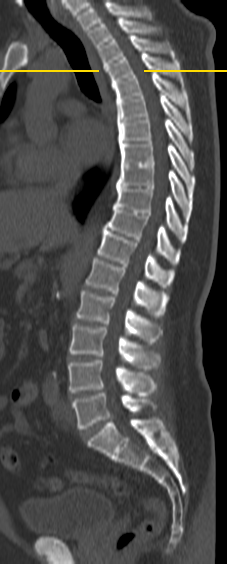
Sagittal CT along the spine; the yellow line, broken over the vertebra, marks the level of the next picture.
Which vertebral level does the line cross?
The line runs through the body of T4.
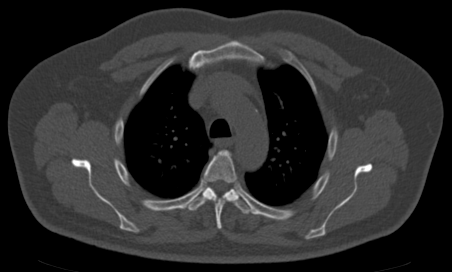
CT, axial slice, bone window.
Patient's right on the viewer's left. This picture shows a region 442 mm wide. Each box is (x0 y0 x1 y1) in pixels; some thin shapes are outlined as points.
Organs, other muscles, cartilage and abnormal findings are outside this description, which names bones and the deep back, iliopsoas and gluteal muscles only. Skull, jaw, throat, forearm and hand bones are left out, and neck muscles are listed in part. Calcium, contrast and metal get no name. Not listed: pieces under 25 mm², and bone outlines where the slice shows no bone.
Labeled structures:
T4 vertebra: (204 151 235 181) and (205 194 233 227)
Part of T5: (224 190 249 212) and (188 187 214 209)
Left 2nd rib: (284 51 317 93)
Left 3rd rib: (328 130 337 159)
Left 4th rib: (311 173 327 200)
Left 5th rib: outline 237,183 256,201 274,210 290,211 290,215 273,218 253,213 240,196
Right 2nd rib: (139 59 172 95)
Right 3rd rib: (114 119 123 144)
Right 4th rib: (114 160 129 186)
Right 5th rib: outline 202,180 202,190 185,207 151,209 144,204 144,201 177,199 195,190
Sternum: (204 41 264 65)
Left scapula: outline 367,163 371,164 371,169 357,176 354,193 331,214 325,232 307,238 305,236 309,230 318,227 333,208 351,193 354,188 355,169
Right scapula: outline 74,158 89,161 93,186 132,221 138,230 119,226 116,212 92,189 87,171 72,164
Left deep back muscles: (224 205 255 229)
Right deep back muscles: (182 204 213 229)